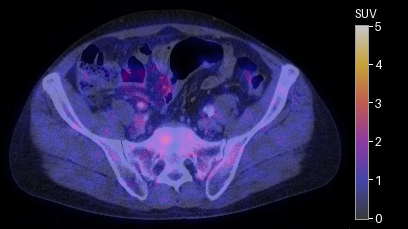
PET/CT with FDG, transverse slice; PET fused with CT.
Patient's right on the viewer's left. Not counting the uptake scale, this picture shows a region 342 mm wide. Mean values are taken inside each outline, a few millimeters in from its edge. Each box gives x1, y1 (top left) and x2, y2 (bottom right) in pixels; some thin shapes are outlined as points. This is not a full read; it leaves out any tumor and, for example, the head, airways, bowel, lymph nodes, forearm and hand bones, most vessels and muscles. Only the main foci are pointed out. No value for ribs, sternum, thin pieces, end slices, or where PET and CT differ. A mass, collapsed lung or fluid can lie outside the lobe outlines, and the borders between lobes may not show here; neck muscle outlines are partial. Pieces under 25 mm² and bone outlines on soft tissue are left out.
Pelvis.
Left iliac artery: x1=204 y1=106 x2=213 y2=115. Right iliac artery: x1=138 y1=102 x2=144 y2=108. Left iliac vein: x1=202 y1=118 x2=217 y2=128. The right iliac vein is at x1=133 y1=113 x2=144 y2=128. Left deep back muscles x1=179 y1=184 x2=203 y2=206: SUVmean 0.8. The right deep back muscles are at x1=148 y1=184 x2=172 y2=206, SUVmean 1.0. Left gluteus maximus, outline 291,153 300,156 297,171 232,202 225,198 242,175, SUVmean 0.7. Right gluteus maximus x1=42 y1=156 x2=127 y2=205: SUVmean 0.7. The left gluteus medius is at x1=241 y1=90 x2=310 y2=168, SUVmean 0.8. Right gluteus medius, x1=30 y1=109 x2=110 y2=172, SUVmean 0.8. Left gluteus minimus at x1=271 y1=102 x2=289 y2=125. The right gluteus minimus is at x1=44 y1=95 x2=73 y2=132. Left iliopsoas outline 275,73 278,76 277,91 266,112 243,131 228,134 224,124 214,117 216,99 222,95 232,95 237,99 237,118 264,94: SUVmean 0.8. Right iliopsoas x1=67 y1=89 x2=133 y2=137: SUVmean 0.9. Left ilium outline 284,64 294,66 298,74 287,89 283,106 272,120 250,136 226,188 217,197 208,197 205,184 224,157 228,139 246,133 270,108: SUVmean 1.2. Right ilium outline 53,72 58,72 64,94 76,117 104,138 120,141 124,158 141,179 144,198 130,194 122,186 98,142 73,128 57,111 42,85 42,79: SUVmean 1.0. Sacrum x1=122 y1=126 x2=224 y2=191: SUVmean 1.4.